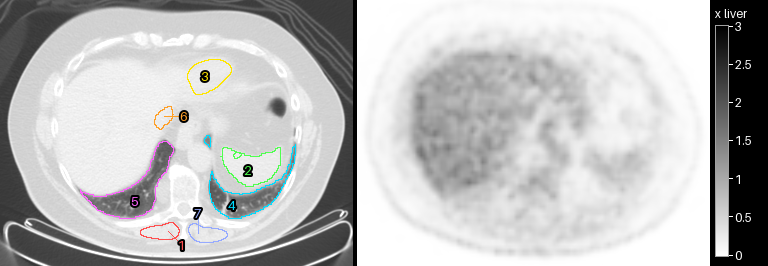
FDG PET/CT, axial view (lung window); left: CT; right: PET, darker meaning more uptake.
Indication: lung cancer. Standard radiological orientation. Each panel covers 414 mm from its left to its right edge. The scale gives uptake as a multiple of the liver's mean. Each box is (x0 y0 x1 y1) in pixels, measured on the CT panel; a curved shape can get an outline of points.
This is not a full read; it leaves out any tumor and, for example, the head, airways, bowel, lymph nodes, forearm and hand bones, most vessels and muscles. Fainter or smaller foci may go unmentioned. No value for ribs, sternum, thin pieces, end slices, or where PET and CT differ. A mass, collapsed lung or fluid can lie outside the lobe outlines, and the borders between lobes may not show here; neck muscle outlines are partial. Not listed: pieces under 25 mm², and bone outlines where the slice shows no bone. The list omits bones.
Lower chest and upper abdomen.
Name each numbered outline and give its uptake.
1: right deep back muscles, mean uptake 0.4 times the liver's
2: spleen, mean uptake 0.6 times the liver's
3: right ventricle
4: left lower lobe, mean uptake 0.3 times the liver's
5: right lower lobe, mean uptake 0.5 times the liver's
6: inferior vena cava, mean uptake 0.8 times the liver's
7: left deep back muscles, mean uptake 0.5 times the liver's
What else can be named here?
Liver: (58 60 185 192); here 1.1 times the whole liver's mean
Stomach: (213 121 224 129)
Myocardium: (228 78 246 94)
Aorta: (187 143 210 172); mean uptake 0.7 times the liver's